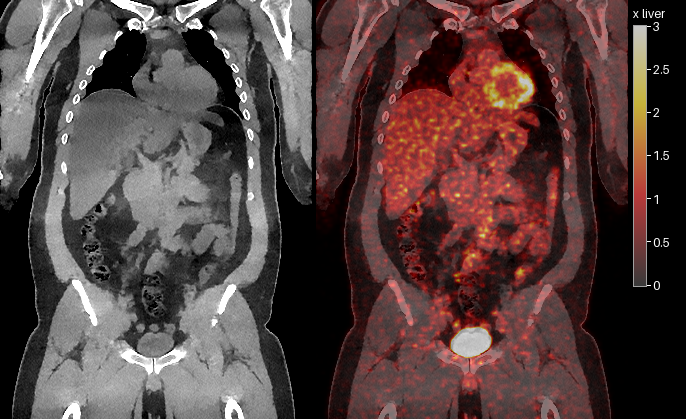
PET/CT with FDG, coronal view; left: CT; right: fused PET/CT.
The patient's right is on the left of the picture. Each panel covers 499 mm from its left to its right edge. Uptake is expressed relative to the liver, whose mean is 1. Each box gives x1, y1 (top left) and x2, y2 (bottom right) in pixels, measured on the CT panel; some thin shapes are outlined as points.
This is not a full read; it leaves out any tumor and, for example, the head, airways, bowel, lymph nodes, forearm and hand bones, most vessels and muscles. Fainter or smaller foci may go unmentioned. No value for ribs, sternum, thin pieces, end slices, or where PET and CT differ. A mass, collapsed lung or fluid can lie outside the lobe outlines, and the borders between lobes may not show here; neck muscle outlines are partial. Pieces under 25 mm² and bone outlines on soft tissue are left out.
The plane lies in the middle of the trunk.
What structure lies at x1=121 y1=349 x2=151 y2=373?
Right pubic bone, mean uptake 0.7 times the liver's.
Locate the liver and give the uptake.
Outline 101,89 115,89 123,93 121,95 109,95 107,99 110,101 123,103 126,100 134,100 164,111 166,114 178,116 183,122 174,129 168,144 154,152 145,152 143,149 144,134 133,138 130,143 118,148 120,168 113,182 104,191 102,197 91,205 81,217 76,219 72,217 69,208 70,183 72,180 84,181 88,177 88,174 74,174 83,161 102,159 104,157 107,141 102,129 104,123 107,121 108,123 116,115 113,110 94,110 93,112 87,109 86,104 90,99 90,94; here 1.0 times the whole liver's mean.
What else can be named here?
Right middle lobe: x1=86 y1=63 x2=137 y2=95; mean uptake 0.3 times the liver's
Right upper lobe: x1=103 y1=29 x2=145 y2=64; mean uptake 0.2 times the liver's
Left ribs: x1=186 y1=18 x2=201 y2=29 and x1=210 y1=30 x2=217 y2=38 and x1=222 y1=49 x2=229 y2=57 and x1=230 y1=64 x2=237 y2=70 and x1=235 y1=78 x2=241 y2=87 and x1=240 y1=91 x2=246 y2=102 and x1=243 y1=110 x2=248 y2=119 and x1=247 y1=129 x2=252 y2=139 and x1=249 y1=156 x2=252 y2=168 and x1=247 y1=193 x2=252 y2=199
Left lower lobe: x1=238 y1=111 x2=240 y2=114
Right common iliac artery: x1=152 y1=240 x2=154 y2=244
Right ribs: x1=127 y1=18 x2=145 y2=29 and x1=115 y1=30 x2=121 y2=39 and x1=99 y1=50 x2=105 y2=58 and x1=86 y1=65 x2=93 y2=74 and x1=79 y1=80 x2=85 y2=89 and x1=73 y1=95 x2=79 y2=103 and x1=66 y1=111 x2=72 y2=120 and x1=62 y1=134 x2=67 y2=143 and x1=61 y1=163 x2=64 y2=173
Right iliopsoas: x1=86 y1=284 x2=121 y2=343 and x1=82 y1=354 x2=98 y2=377; mean uptake 0.3 times the liver's
Right gluteus minimus: x1=71 y1=293 x2=83 y2=324; mean uptake 0.2 times the liver's
Right humerus: outline 41,0 69,0 71,8 57,21 50,39 46,47 43,48 23,89 27,66 35,45 35,36 43,14 and x1=0 y1=170 x2=1 y2=178; mean uptake 0.3 times the liver's
Right clavicle: x1=112 y1=0 x2=153 y2=20; mean uptake 0.6 times the liver's
Right scapula: x1=76 y1=0 x2=81 y2=3
Left ilium: x1=219 y1=284 x2=235 y2=313 and x1=212 y1=319 x2=215 y2=324; mean uptake 0.5 times the liver's
Portal and splenic vein: x1=136 y1=151 x2=158 y2=168 and outline 173,161 176,161 177,163 173,172 168,177 159,177 159,171 161,171 163,174 167,173 and x1=126 y1=138 x2=139 y2=149
Left clavicle: x1=175 y1=0 x2=214 y2=20; mean uptake 0.4 times the liver's
Stomach: x1=182 y1=120 x2=210 y2=155; mean uptake 1.0 times the liver's
Left external iliac vein: x1=179 y1=316 x2=187 y2=332
Right iliac artery: x1=121 y1=301 x2=129 y2=315
Myocardium: outline 190,64 201,65 209,71 217,84 217,94 213,102 204,108 195,110 178,109 169,97 169,80 181,66; mean uptake 2.0 times the liver's
Left gluteus minimus: x1=224 y1=298 x2=236 y2=327; mean uptake 0.3 times the liver's
Right external iliac vein: x1=122 y1=315 x2=129 y2=330
Left humerus: x1=261 y1=0 x2=291 y2=59; mean uptake 0.4 times the liver's
Urinary bladder: x1=138 y1=333 x2=173 y2=354; peak over 3 x liver, where the scale ends
Left pubic bone: x1=154 y1=349 x2=182 y2=373; mean uptake 0.7 times the liver's
Right atrium: x1=133 y1=65 x2=156 y2=104; mean uptake 0.9 times the liver's
Right ilium: outline 73,279 79,281 86,295 90,309 94,314 95,324 91,322 90,314 84,309 79,291 72,283; mean uptake 0.7 times the liver's
Left upper lobe: outline 189,29 207,31 212,38 212,43 223,53 223,60 230,66 231,75 235,81 234,90 239,99 237,101 238,110 224,103 225,95 222,85 209,69 197,62 190,52 188,44 182,35; mean uptake 0.2 times the liver's
Left external iliac artery: x1=179 y1=310 x2=184 y2=315
Right gluteus medius: x1=51 y1=299 x2=69 y2=337; mean uptake 0.3 times the liver's
Right femur: x1=62 y1=401 x2=79 y2=418; mean uptake 0.2 times the liver's
Left gluteus medius: x1=230 y1=301 x2=251 y2=334; mean uptake 0.2 times the liver's
Right ventricle: x1=155 y1=83 x2=177 y2=109; mean uptake 1.0 times the liver's
Sternum: x1=150 y1=18 x2=158 y2=25
Pancreas: x1=138 y1=165 x2=162 y2=208 and x1=172 y1=149 x2=198 y2=174; mean uptake 0.8 times the liver's
Junction of the right ventricular outflow tract and the main pulmonary artery: x1=162 y1=49 x2=182 y2=75; mean uptake 0.9 times the liver's
Left ventricle: x1=176 y1=70 x2=211 y2=105; mean uptake 1.4 times the liver's
Left femur: x1=225 y1=396 x2=243 y2=418; mean uptake 0.3 times the liver's
Left iliopsoas: x1=183 y1=283 x2=224 y2=378; mean uptake 0.3 times the liver's